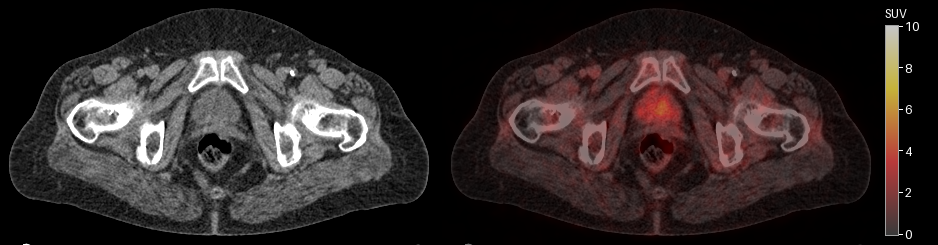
PET/CT with FDG, axial slice; left: CT; right: fused PET/CT.
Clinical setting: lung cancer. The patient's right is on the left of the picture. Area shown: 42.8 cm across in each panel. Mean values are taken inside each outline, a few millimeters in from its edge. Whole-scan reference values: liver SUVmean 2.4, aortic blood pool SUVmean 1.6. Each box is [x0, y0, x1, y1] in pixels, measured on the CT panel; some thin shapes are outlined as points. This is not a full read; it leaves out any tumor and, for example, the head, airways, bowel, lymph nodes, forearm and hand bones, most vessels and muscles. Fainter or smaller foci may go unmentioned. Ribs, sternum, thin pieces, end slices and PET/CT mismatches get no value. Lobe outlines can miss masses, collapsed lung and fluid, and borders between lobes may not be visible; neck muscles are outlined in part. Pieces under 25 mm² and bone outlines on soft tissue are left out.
Pelvis.
Anatomy and uptake:
Urinary bladder: [192, 89, 238, 119]; peak SUV 4.8 in this picture
Left femoral artery: [290, 69, 297, 76]
Right femoral artery: [138, 69, 146, 76]
Left femoral vein: [276, 69, 286, 79]
Right femoral vein: [148, 67, 157, 74]
Left gluteus maximus: [235, 147, 384, 220]; SUVmean 0.5
Right gluteus maximus: [56, 141, 197, 219]; SUVmean 0.5
Left iliopsoas: [301, 77, 334, 102]; SUVmean 1.2
Right iliopsoas: [107, 77, 135, 97]; SUVmean 1.1
Left ischium: [274, 123, 301, 167]; SUVmean 1.2
Left pubic bone: [220, 56, 247, 93]; SUVmean 1.3
Right ischium: [137, 122, 162, 165]; SUVmean 1.1
Right pubic bone: [188, 57, 216, 91]; SUVmean 1.6
Left femur: [292, 102, 367, 151]; SUVmean 0.8
Right femur: [67, 99, 133, 142]; SUVmean 0.7
On PET there is increased uptake at [213, 100, 225, 115], in or next to the urinary bladder (peak SUV 4.8 in this picture).